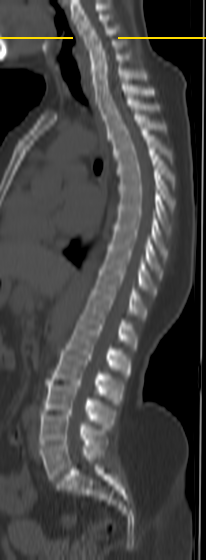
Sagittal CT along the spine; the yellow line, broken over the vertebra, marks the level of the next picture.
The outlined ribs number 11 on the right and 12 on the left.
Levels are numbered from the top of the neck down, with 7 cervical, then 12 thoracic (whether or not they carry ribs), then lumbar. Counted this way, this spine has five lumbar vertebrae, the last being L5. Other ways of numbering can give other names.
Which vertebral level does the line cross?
The line crosses the C4 vertebral body.
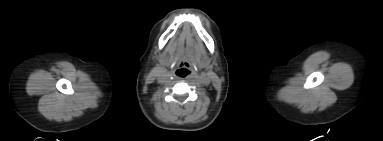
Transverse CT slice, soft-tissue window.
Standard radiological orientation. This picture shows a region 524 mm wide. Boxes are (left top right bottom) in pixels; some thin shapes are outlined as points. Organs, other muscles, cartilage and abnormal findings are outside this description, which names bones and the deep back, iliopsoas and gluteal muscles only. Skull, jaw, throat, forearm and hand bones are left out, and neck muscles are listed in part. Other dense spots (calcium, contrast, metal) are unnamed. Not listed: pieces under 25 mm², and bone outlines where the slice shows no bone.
| Structure | Location |
|---|---|
| C4 | (172 82 196 101) |
| part of C5 | (165 96 172 98) |
| left humerus | (304 72 323 87) |
| right humerus | (56 79 72 93) |